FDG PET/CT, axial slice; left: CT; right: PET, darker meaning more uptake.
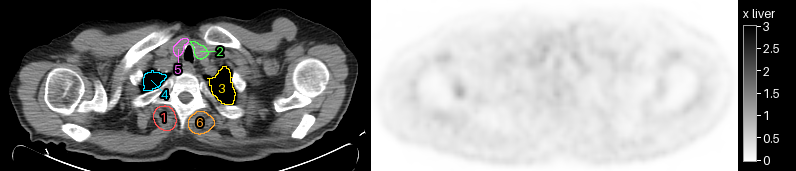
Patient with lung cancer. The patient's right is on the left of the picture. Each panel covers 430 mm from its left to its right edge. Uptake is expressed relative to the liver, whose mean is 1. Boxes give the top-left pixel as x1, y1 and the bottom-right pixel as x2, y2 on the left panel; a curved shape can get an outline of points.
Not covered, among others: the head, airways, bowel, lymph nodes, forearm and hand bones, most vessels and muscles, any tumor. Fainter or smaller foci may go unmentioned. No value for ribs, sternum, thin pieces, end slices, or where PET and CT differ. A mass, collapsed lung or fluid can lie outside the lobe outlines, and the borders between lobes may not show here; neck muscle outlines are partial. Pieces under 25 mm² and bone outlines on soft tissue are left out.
The slice passes through the thoracic inlet.
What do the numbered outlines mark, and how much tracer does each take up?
1: right paraspinal muscles, about 0.3 x liver
2: left lobe of the thyroid
3: upper lobe of the left lung
4: upper lobe of the right lung
5: right lobe of the thyroid
6: left paraspinal muscles, about 0.3 x liver
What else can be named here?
Left clavicle: x1=205 y1=27 x2=240 y2=49; about 0.3 x liver
Right clavicle: outline 152,33 163,33 166,36 165,41 146,52 126,71 124,64 127,53 and x1=107 y1=91 x2=119 y2=108; about 0.4 x liver
Left humerus: x1=293 y1=59 x2=328 y2=99; about 0.1 x liver
Right humerus: x1=44 y1=68 x2=83 y2=113; about 0.1 x liver
Left scapula: x1=275 y1=90 x2=311 y2=111 and x1=293 y1=114 x2=315 y2=137; about 0.2 x liver
Right scapula: x1=75 y1=86 x2=107 y2=112 and x1=62 y1=123 x2=88 y2=140; about 0.3 x liver
Vertebra: outline 183,74 196,79 200,96 206,105 190,113 181,126 179,115 171,104 155,104 154,101 169,94 179,80 178,77
Right ribs: x1=130 y1=71 x2=142 y2=84 and outline 169,82 169,87 163,92 154,96 148,103 138,105 136,102 138,97 157,90
Left ribs: x1=232 y1=74 x2=244 y2=91 and x1=202 y1=84 x2=211 y2=96 and x1=218 y1=105 x2=239 y2=118